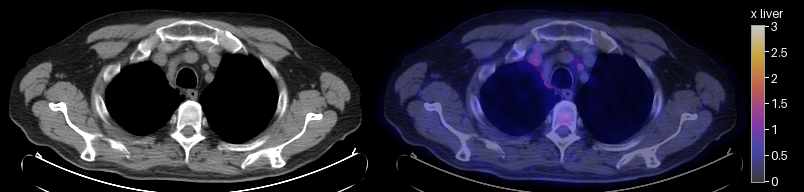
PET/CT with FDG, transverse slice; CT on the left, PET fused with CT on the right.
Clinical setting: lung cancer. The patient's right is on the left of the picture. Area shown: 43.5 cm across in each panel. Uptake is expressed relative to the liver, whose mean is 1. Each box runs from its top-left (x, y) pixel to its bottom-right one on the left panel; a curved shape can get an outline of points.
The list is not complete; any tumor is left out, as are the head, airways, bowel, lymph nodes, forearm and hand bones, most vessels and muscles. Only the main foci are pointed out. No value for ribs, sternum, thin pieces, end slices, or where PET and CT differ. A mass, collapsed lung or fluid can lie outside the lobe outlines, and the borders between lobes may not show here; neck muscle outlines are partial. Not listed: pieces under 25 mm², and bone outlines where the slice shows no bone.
Thoracic level.
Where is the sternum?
At (160, 21) to (218, 42).
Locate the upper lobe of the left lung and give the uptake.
At (201, 55) to (276, 142); about 0.2 x liver.
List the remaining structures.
Upper lobe of the right lung: (106, 62) to (183, 134); about 0.3 x liver
Left paraspinal muscles: (192, 142) to (217, 163); about 0.3 x liver
Vertebrae (parts of two levels): (180, 101) to (200, 110) and (171, 111) to (204, 158)
Left scapula: outline (311, 112) (320, 114) (321, 118) (310, 120) (304, 131) (283, 148) (281, 153) (285, 162) (282, 166) (274, 166) (264, 154) (242, 166) (250, 153) (284, 143) (298, 134) (304, 126) (307, 114); about 0.2 x liver
Left ribs: (234, 44) to (244, 51) and (262, 59) to (277, 76) and (277, 95) to (285, 116) and (230, 142) to (261, 150)
Right ribs: (131, 45) to (149, 61) and (104, 66) to (118, 80) and (97, 97) to (107, 120)
Right scapula: outline (60, 102) (65, 104) (73, 124) (103, 135) (91, 141) (94, 152) (92, 159) (81, 157) (84, 140) (69, 125) (61, 111) (51, 109) (50, 103) and (105, 138) to (126, 151)
Right paraspinal muscles: (153, 139) to (182, 161); about 0.3 x liver